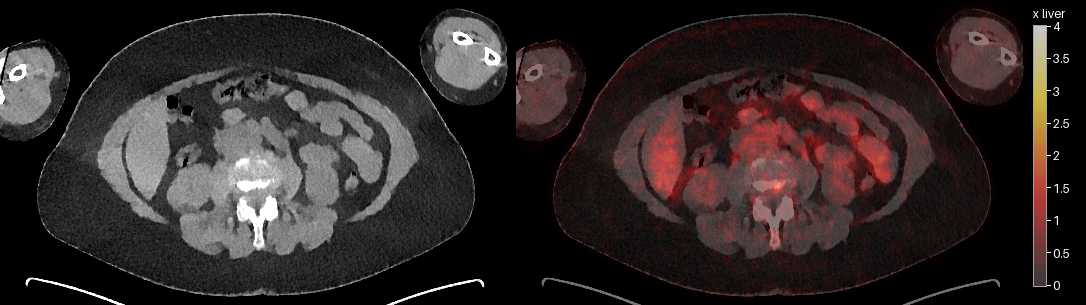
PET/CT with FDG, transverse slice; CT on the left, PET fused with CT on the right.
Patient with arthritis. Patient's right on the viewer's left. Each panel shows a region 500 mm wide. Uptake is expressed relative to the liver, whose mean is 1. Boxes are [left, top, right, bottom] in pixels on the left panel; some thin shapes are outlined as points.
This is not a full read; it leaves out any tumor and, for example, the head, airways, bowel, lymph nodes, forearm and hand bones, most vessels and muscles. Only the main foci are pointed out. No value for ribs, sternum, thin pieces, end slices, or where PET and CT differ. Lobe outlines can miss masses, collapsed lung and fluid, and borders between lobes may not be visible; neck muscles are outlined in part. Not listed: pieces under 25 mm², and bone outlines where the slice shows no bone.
Abdominal level.
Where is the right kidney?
At [167, 165, 208, 207].
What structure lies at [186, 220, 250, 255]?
Right paraspinal muscles, about 0.2 x liver.
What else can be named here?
IVC: [224, 142, 244, 155]
Right psoas muscle: [211, 162, 227, 205]; about 0.2 x liver
Left psoas muscle: [280, 159, 299, 196]; about 0.3 x liver
Aorta: [252, 139, 260, 147]
Left paraspinal muscles: [266, 211, 328, 252]; about 0.2 x liver
Vertebrae (parts of two levels): [233, 158, 252, 170] and [262, 161, 269, 166] and [233, 181, 264, 190] and [267, 196, 278, 218] and [236, 199, 244, 218] and [242, 204, 272, 249]
Left kidney: [305, 164, 338, 204]
Liver: [126, 98, 169, 196]; mean uptake on this slice 0.9 times the whole liver's mean